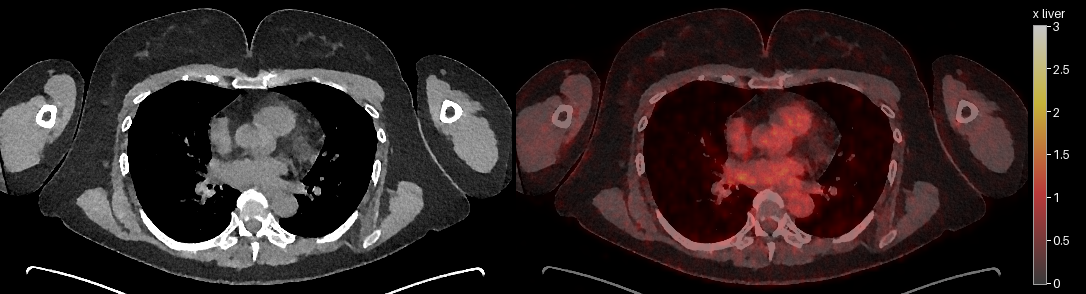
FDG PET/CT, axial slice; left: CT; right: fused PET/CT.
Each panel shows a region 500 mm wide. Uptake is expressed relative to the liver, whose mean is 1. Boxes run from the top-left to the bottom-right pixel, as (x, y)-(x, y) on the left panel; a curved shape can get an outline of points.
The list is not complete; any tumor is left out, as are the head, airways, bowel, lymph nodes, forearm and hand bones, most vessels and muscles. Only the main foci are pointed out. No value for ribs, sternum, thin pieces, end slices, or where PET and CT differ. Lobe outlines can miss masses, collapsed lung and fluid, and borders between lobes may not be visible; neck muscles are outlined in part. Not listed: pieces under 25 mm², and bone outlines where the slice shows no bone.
Thoracic level.
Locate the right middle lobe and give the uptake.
At (127, 91)-(218, 185); mean uptake 0.2 times the liver's.
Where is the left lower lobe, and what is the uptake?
At (279, 169)-(370, 236); mean uptake 0.3 times the liver's.
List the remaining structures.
Right lower lobe: (135, 177)-(238, 244); mean uptake 0.3 times the liver's
Left humerus: (441, 99)-(463, 122); mean uptake 0.2 times the liver's
Left scapula: (365, 232)-(378, 245)
Right deep back muscles: (217, 240)-(251, 262); mean uptake 0.3 times the liver's
Aorta: (235, 125)-(274, 152) and (272, 192)-(298, 218); mean uptake 0.9 times the liver's
Right atrium: (209, 117)-(231, 148); mean uptake 0.8 times the liver's
Left upper lobe: (275, 82)-(377, 179); mean uptake 0.2 times the liver's
Myocardium: (295, 141)-(308, 153)
Sternum: (232, 76)-(267, 87)
Right ribs: (134, 92)-(148, 103) and (121, 117)-(130, 131) and (120, 155)-(128, 176) and outline (234, 213) (237, 217) (234, 230) (219, 246) (200, 250) (169, 247) (152, 233) (143, 219) (145, 214) (158, 231) (178, 243) (202, 243) (222, 233)
Right ventricle: (255, 104)-(296, 133); mean uptake 0.9 times the liver's
Vertebrae (parts of two levels): (238, 189)-(267, 214) and (257, 221)-(285, 247) and (240, 223)-(251, 234) and (221, 238)-(234, 248) and (252, 241)-(259, 257)
Left ribs: (327, 83)-(345, 91) and (366, 106)-(377, 117) and (377, 129)-(385, 142) and (372, 161)-(379, 186) and (312, 214)-(356, 242) and (269, 216)-(296, 242)
Right upper lobe: (156, 80)-(237, 107)
Right humerus: (35, 103)-(56, 127); mean uptake 0.2 times the liver's
Left deep back muscles: (260, 243)-(299, 262); mean uptake 0.3 times the liver's
Left atrium: (226, 157)-(287, 185); mean uptake 1.0 times the liver's